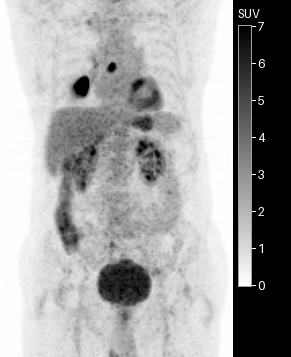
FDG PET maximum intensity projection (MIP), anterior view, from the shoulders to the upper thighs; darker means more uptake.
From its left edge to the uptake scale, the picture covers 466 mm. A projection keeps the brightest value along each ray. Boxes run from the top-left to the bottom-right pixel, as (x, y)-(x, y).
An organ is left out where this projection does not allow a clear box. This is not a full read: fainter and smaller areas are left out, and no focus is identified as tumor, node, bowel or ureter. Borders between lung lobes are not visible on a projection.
[{"structure": "heart", "location": "(94, 68)-(165, 119)", "uptake": "peak above the display maximum of SUV 7"}, {"structure": "liver", "location": "(44, 106)-(137, 180)", "uptake": "around SUV 3.4 as projected"}, {"structure": "spleen", "location": "(138, 110)-(184, 137)", "uptake": "around SUV 2.5 as projected"}, {"structure": "left kidney", "location": "(132, 134)-(169, 191)", "uptake": "peak above the display maximum of SUV 7"}, {"structure": "right kidney", "location": "(66, 138)-(101, 201)", "uptake": "peak above the display maximum of SUV 7"}, {"structure": "bladder", "location": "(96, 259)-(152, 311)", "uptake": "peak above the display maximum of SUV 7"}]
Focal uptake in the chest, right of the midline, at (70, 74)-(90, 98): peak above the display maximum of SUV 7. There is a focus of increased uptake in the chest, near the midline (peak above the display maximum of SUV 7), at (105, 61)-(117, 74).
Further areas of uptake project over the abdomen or pelvis at (57, 211)-(78, 246), (62, 157)-(71, 172), (63, 176)-(70, 194), (60, 200)-(68, 211) and (121, 312)-(128, 321); brightest of these: SUV up to 6.5 here.